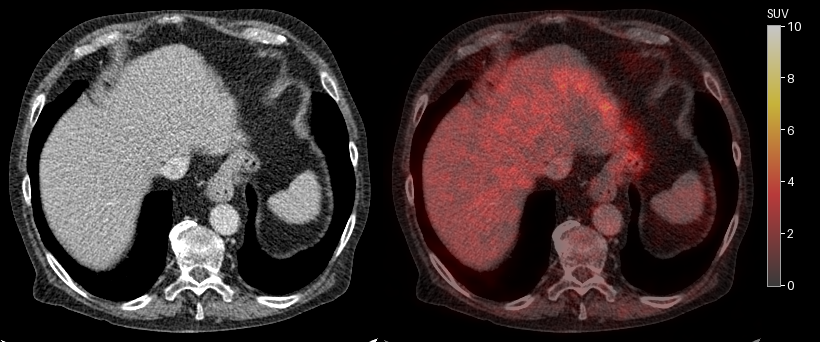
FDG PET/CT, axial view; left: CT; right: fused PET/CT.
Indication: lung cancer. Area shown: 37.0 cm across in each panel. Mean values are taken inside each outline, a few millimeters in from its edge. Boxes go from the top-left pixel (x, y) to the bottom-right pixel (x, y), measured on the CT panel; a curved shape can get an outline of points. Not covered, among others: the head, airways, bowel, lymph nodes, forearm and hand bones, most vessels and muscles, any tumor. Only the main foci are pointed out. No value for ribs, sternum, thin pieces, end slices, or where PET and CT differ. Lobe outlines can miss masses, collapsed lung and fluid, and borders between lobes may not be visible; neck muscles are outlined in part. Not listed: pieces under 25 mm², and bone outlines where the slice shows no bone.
Level of the lung bases and upper abdomen.
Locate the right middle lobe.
At (56, 82) to (86, 101).
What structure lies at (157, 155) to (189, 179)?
Inferior vena cava, SUVmean about 1.6.
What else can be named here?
Aorta: (210, 205) to (240, 234); SUVmean about 1.3
Liver: (39, 45) to (240, 267); SUVmean about 2.1
Stomach: (224, 131) to (258, 176)
Left ribs: (323, 80) to (338, 101) and (350, 142) to (357, 167) and (336, 215) to (353, 256) and (256, 296) to (297, 307)
Left lower lobe: outline (314, 94) (329, 97) (343, 119) (353, 175) (352, 207) (340, 238) (317, 275) (301, 287) (271, 293) (248, 284) (239, 270) (237, 252) (244, 247) (251, 210) (247, 188) (250, 186) (256, 197) (253, 219) (256, 242) (271, 259) (289, 259) (324, 238) (333, 219) (334, 195) (327, 155) (311, 130); SUVmean about 0.1
Right ribs: (30, 94) to (44, 127) and (24, 175) to (30, 204) and outline (47, 254) (50, 254) (63, 268) (75, 287) (84, 292) (87, 298) (80, 295) (78, 291) (70, 287) (57, 275) (48, 261) and (122, 296) to (150, 308)
Spleen: (268, 171) to (320, 222); SUVmean about 1.2
Right deep back muscles: (145, 296) to (192, 316); SUVmean about 0.7
Vertebrae (parts of two levels): (165, 238) to (233, 301) and (196, 303) to (203, 319); SUVmean about 1.0
Left deep back muscles: (205, 294) to (261, 318); SUVmean about 1.0
Right lower lobe: outline (71, 100) (47, 132) (36, 162) (39, 207) (44, 221) (71, 259) (91, 271) (115, 269) (127, 258) (136, 242) (145, 197) (151, 192) (166, 191) (170, 194) (172, 221) (167, 231) (163, 268) (152, 284) (135, 298) (110, 299) (87, 290) (44, 244) (34, 218) (28, 173) (31, 135) (45, 106); SUVmean about 0.3